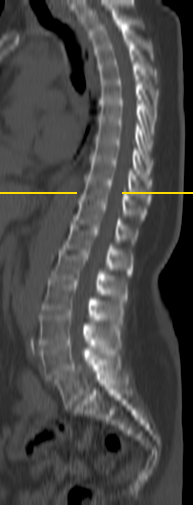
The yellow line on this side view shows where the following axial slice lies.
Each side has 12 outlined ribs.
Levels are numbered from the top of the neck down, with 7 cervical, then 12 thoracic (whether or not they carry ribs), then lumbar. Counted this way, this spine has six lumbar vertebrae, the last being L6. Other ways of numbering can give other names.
The slice is at T11.
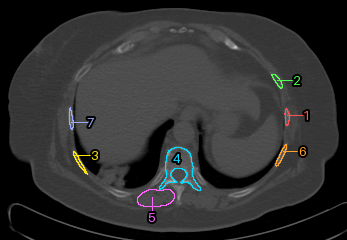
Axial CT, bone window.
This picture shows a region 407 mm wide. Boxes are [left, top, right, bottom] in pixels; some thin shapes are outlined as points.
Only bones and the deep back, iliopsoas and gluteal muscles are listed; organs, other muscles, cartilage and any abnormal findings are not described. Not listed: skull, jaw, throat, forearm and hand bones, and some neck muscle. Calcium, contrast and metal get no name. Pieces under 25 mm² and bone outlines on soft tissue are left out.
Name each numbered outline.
1: left 8th rib
2: left 7th rib
3: right 9th rib
4: T11 vertebra
5: right deep back muscles
6: left 9th rib
7: right 8th rib
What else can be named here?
Part of T10: [173, 185, 183, 204]
Left 10th rib: [229, 187, 255, 197]
Left 11th rib: [194, 169, 203, 183]
Right 7th rib: [75, 65, 89, 81]
Right 10th rib: [108, 188, 132, 196]
Right 11th rib: [153, 170, 163, 183]
Left deep back muscles: [183, 189, 218, 207]